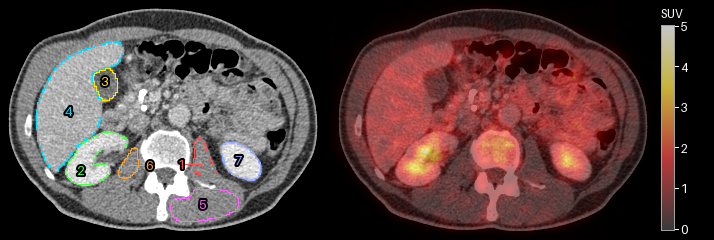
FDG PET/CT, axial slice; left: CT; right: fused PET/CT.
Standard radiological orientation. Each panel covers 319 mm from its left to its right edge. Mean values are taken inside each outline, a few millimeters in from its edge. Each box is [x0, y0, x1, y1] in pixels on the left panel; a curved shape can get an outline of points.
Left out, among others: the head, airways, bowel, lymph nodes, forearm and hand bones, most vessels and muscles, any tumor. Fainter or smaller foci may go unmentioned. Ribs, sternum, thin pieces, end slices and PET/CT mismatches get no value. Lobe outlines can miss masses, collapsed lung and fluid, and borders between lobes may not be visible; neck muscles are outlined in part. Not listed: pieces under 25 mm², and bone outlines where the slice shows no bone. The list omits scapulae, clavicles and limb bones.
The slice passes through the abdomen.
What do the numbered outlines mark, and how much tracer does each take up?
1: left psoas muscle, mean SUV 0.5
2: right kidney, mean SUV 2.3
3: gallbladder, mean SUV 0.8
4: liver, mean SUV 1.4
5: left paraspinal muscles, mean SUV 0.5
6: right psoas muscle, mean SUV 0.5
7: left kidney, mean SUV 2.2
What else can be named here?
Pancreas: [124, 92, 138, 107]
Aorta: [168, 104, 190, 126]; mean SUV 1.1
IVC: [128, 113, 149, 131]; mean SUV 0.9
Right paraspinal muscles: [85, 189, 157, 220]; mean SUV 0.5
Vertebrae (parts of two levels): [142, 130, 188, 196] and [143, 172, 154, 191] and outline 152,181 161,184 163,190 176,183 181,192 179,194 171,192 165,198 164,208 167,217 164,220 157,219 160,195 149,192 and [198, 181, 214, 188]; mean SUV 2.1
Right ribs: [25, 115, 30, 134] and [45, 168, 52, 177]
Increased uptake in or close to the right kidney lies at [92, 149, 97, 154]; SUV up to 4.7 here.